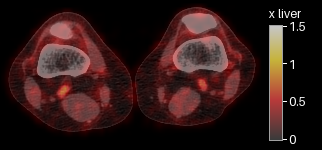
FDG PET/CT, transverse slice; fused image.
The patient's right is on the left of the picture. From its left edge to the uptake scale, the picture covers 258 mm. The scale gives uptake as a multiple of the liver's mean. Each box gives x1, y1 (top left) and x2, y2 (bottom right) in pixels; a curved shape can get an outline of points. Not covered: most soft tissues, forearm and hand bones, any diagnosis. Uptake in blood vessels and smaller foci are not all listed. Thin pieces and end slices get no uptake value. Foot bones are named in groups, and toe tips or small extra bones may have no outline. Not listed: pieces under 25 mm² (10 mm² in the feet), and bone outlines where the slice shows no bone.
At or near the knees.
Structures:
- Left femur: x1=172 y1=36 x2=227 y2=71; about 0.1 x liver
- Right femur: x1=37 y1=43 x2=90 y2=77; about 0.1 x liver
- Left kneecap: x1=182 y1=13 x2=216 y2=33; about 0.1 x liver
- Right kneecap: x1=50 y1=22 x2=72 y2=38